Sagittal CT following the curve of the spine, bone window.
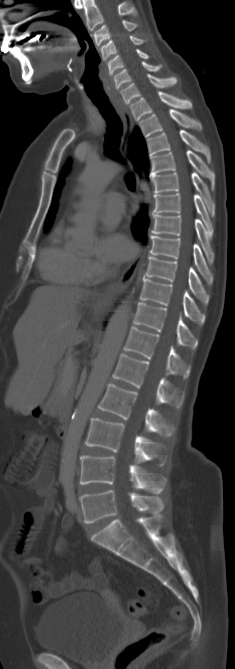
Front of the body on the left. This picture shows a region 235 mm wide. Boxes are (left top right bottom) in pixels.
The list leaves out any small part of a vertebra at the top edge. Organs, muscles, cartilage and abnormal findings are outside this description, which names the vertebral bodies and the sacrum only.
[{"structure": "C2", "location": "(82 0 102 31) (only partly shown)"}, {"structure": "C3", "location": "(95 27 108 40)"}, {"structure": "C4", "location": "(101 43 114 55)"}, {"structure": "C5", "location": "(108 57 122 69)"}, {"structure": "C6", "location": "(115 71 130 83)"}, {"structure": "C7", "location": "(122 86 137 100)"}, {"structure": "T1", "location": "(132 100 149 115)"}, {"structure": "T2", "location": "(140 117 159 134)"}, {"structure": "T3", "location": "(147 135 168 152)"}, {"structure": "T4", "location": "(151 155 175 171)"}, {"structure": "T5", "location": "(153 174 177 191)"}, {"structure": "T6", "location": "(156 195 180 212)"}, {"structure": "T7", "location": "(154 215 180 233)"}, {"structure": "T8", "location": "(152 237 178 256)"}, {"structure": "T9", "location": "(146 258 175 279)"}, {"structure": "T10", "location": "(140 280 172 304)"}, {"structure": "T11", "location": "(136 303 166 329)"}, {"structure": "T12", "location": "(125 330 157 357)"}, {"structure": "L1", "location": "(115 356 147 385)"}, {"structure": "L2", "location": "(100 385 136 417)"}, {"structure": "L3", "location": "(87 419 123 450)"}, {"structure": "L4", "location": "(81 456 114 483)"}, {"structure": "L5", "location": "(81 491 116 523)"}, {"structure": "sacrum and coccyx", "location": "(92 518 200 640)"}]